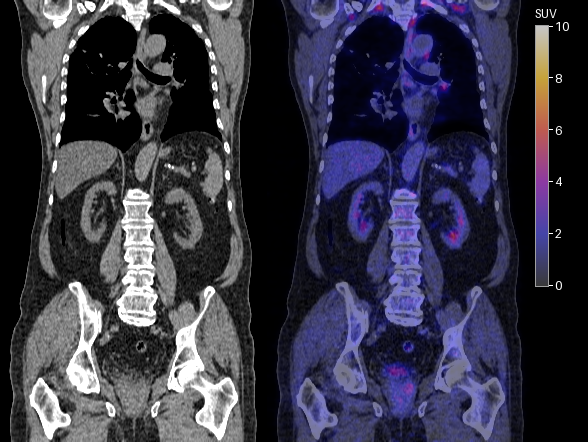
PET/CT with FDG, coronal view; left: CT; right: fused PET/CT.
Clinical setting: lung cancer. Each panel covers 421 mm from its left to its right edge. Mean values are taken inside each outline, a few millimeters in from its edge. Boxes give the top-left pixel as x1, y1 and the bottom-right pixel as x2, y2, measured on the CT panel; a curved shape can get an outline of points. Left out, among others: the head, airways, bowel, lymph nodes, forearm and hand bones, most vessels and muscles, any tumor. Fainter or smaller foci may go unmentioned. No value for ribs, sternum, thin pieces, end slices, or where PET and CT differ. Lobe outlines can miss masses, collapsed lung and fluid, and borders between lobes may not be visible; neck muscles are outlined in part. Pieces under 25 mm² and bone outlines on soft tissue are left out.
The plane lies in the middle of the trunk.
Left adrenal: x1=163 y1=174 x2=164 y2=179. Right adrenal at x1=114 y1=161 x2=119 y2=169. Left kidney outline 174,187 181,187 185,193 190,195 199,214 202,231 199,239 189,248 182,248 173,237 173,232 176,232 181,238 188,238 191,233 187,204 183,199 172,203 165,203 164,201 167,191: mean SUV 2.1, similar to the liver. Right kidney, outline 102,180 112,182 115,185 116,192 115,194 108,194 103,188 99,188 94,193 95,196 89,208 89,226 92,230 97,228 103,221 105,229 98,241 92,242 88,241 80,226 81,212 87,189, mean SUV 1.7, similar to the liver. Liver x1=55 y1=140 x2=117 y2=198: mean SUV 1.9. Lower lobe of the left lung, x1=160 y1=90 x2=220 y2=139, mean SUV 0.4, well below the liver. The lower lobe of the right lung is at x1=59 y1=81 x2=140 y2=151 and x1=124 y1=90 x2=133 y2=109, mean SUV 0.4, well below the liver. Upper lobe of the left lung x1=150 y1=15 x2=208 y2=96: mean SUV 0.4, well below the liver. The upper lobe of the right lung is at x1=68 y1=17 x2=135 y2=95, mean SUV 0.4, well below the liver. Pancreas at x1=177 y1=169 x2=189 y2=177. Spleen, x1=204 y1=146 x2=222 y2=194, mean SUV 1.8, similar to the liver. The stomach with its contents is at x1=160 y1=146 x2=169 y2=156. The left atrium is at x1=136 y1=99 x2=152 y2=115, mean SUV 1.2, below the liver. Aorta, x1=134 y1=140 x2=157 y2=181 and x1=146 y1=36 x2=164 y2=57, mean SUV 1.7, similar to the liver. The portal or splenic vein is at x1=178 y1=167 x2=182 y2=168. The pulmonary artery is at x1=155 y1=64 x2=172 y2=76, mean SUV 1.3, below the liver. The left gluteus medius is at x1=203 y1=294 x2=238 y2=372, mean SUV 1.0. Right gluteus medius, x1=26 y1=288 x2=74 y2=381, mean SUV 1.0. Left gluteus minimus, outline 196,330 201,333 201,342 206,355 209,356 213,363 215,374 207,370 200,357 198,346 195,344, mean SUV 0.9. Right gluteus minimus at outline 71,350 72,355 70,356 70,359 65,365 62,372 60,372 59,374 54,374 55,371 59,368 59,365 69,355 and x1=73 y1=339 x2=76 y2=344. The left psoas muscle is at x1=153 y1=225 x2=174 y2=301, mean SUV 1.0. Left iliopsoas muscle, x1=172 y1=302 x2=197 y2=327, mean SUV 0.9. Right psoas muscle, x1=102 y1=221 x2=120 y2=278, mean SUV 0.9. Left iliac bone and acetabulum, outline 206,287 213,287 213,293 194,328 194,347 203,368 202,370 186,370 178,376 183,386 182,390 168,389 167,380 177,353 177,331 200,314, mean SUV 1.3. Left ischiopubic ramus and ischium at x1=151 y1=401 x2=159 y2=417. Right iliac bone and acetabulum x1=67 y1=281 x2=98 y2=392: mean SUV 1.1. Right ischiopubic ramus and ischium at x1=106 y1=403 x2=114 y2=417. The sacrum is at x1=120 y1=315 x2=152 y2=325, mean SUV 1.4. Left clavicle at x1=180 y1=0 x2=185 y2=1. Right clavicle: x1=85 y1=2 x2=94 y2=10. Left femur, x1=178 y1=365 x2=236 y2=439, mean SUV 0.9. The right femur is at x1=29 y1=378 x2=69 y2=439 and x1=67 y1=375 x2=80 y2=385, mean SUV 1.0. Left humerus x1=207 y1=0 x2=230 y2=10: mean SUV 0.5. Right humerus, x1=43 y1=0 x2=70 y2=20, mean SUV 0.7. Left scapula: x1=192 y1=0 x2=198 y2=1. Right scapula at x1=52 y1=19 x2=65 y2=27 and x1=42 y1=75 x2=45 y2=100 and x1=77 y1=4 x2=85 y2=14. Vertebrae (parts of 8 levels), x1=111 y1=0 x2=147 y2=16 and x1=129 y1=17 x2=142 y2=29 and x1=131 y1=189 x2=145 y2=196 and x1=123 y1=200 x2=152 y2=222 and x1=123 y1=225 x2=152 y2=244 and x1=124 y1=247 x2=152 y2=269 and x1=121 y1=270 x2=153 y2=291 and x1=117 y1=292 x2=156 y2=316, mean SUV 1.9. The right ribs are at x1=99 y1=0 x2=112 y2=10 and x1=123 y1=15 x2=126 y2=18 and x1=78 y1=26 x2=87 y2=35 and x1=69 y1=41 x2=74 y2=48 and x1=63 y1=54 x2=68 y2=63 and x1=61 y1=67 x2=66 y2=76 and x1=61 y1=82 x2=65 y2=89 and x1=61 y1=96 x2=65 y2=104 and x1=60 y1=112 x2=64 y2=123 and x1=56 y1=133 x2=59 y2=145 and x1=52 y1=159 x2=56 y2=171 and x1=49 y1=195 x2=51 y2=203. Left ribs at outline 155,0 163,0 169,6 175,7 178,11 178,14 177,12 172,12 164,5 159,5 158,3 155,3 and x1=193 y1=24 x2=201 y2=31 and x1=205 y1=39 x2=210 y2=46 and x1=209 y1=52 x2=213 y2=59 and x1=211 y1=66 x2=215 y2=74 and x1=212 y1=82 x2=216 y2=91 and x1=214 y1=99 x2=218 y2=108 and x1=216 y1=118 x2=222 y2=128 and x1=224 y1=142 x2=228 y2=151 and x1=226 y1=170 x2=228 y2=179 and x1=228 y1=200 x2=230 y2=209.
On PET there is increased uptake at x1=182 y1=232 x2=188 y2=241, in or next to the left kidney (SUV up to 5.2 here).
A focus of increased uptake lies in the lower neck, right of the midline, next to a right rib and the spine, at x1=104 y1=2 x2=116 y2=12; SUV up to 5.4 here. There is a focus of increased uptake in the lower neck, left of the midline (SUV up to 5.1 here), at x1=181 y1=4 x2=198 y2=12. A focus of increased uptake lies in the lower neck or upper chest, near the midline, next to the spine and the upper lobe of the left lung, at x1=140 y1=17 x2=149 y2=29; SUV up to 4.8 here. Focal uptake in the lower neck, left of the midline, next to a left rib, at x1=153 y1=0 x2=164 y2=6: SUV up to 4.7 here. A focus of increased uptake lies in the left lung field, in or next to the upper lobe of the left lung, at x1=172 y1=82 x2=180 y2=91; SUV up to 4.2 here. There is a focus of increased uptake in the lower neck or upper chest, right of the midline, next to the right scapula (SUV up to 4.0 here), at x1=81 y1=13 x2=87 y2=20.